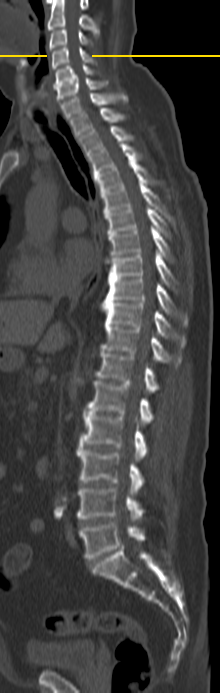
Sagittal CT along the spine; the yellow line, broken over the vertebra, marks the level of the next picture.
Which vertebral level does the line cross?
The slice is at C4.
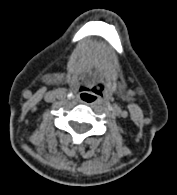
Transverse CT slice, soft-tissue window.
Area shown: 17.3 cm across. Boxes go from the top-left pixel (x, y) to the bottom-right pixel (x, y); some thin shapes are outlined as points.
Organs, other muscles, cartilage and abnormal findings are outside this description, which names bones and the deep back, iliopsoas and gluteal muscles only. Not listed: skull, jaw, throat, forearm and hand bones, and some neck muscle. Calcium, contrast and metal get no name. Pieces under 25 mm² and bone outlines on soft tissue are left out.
On this slice:
C4 vertebra: (51, 106) to (104, 143)